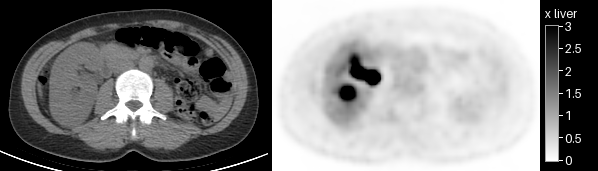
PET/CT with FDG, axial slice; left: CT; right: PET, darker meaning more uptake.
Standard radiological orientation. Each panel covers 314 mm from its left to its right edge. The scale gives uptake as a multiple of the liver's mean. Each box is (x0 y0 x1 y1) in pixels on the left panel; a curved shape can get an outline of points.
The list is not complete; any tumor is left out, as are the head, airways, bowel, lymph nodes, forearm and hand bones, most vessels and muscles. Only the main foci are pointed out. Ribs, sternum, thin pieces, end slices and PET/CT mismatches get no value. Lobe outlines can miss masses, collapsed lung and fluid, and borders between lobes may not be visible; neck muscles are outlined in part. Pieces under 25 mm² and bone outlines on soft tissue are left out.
Abdomen.
[{"structure": "right kidney", "location": "(50 44 95 120)", "uptake": "mean uptake 1.4 times the liver's"}, {"structure": "aorta", "location": "(138 55 154 70)", "uptake": "mean uptake 0.8 times the liver's"}, {"structure": "inferior vena cava", "location": "(114 61 132 70)"}, {"structure": "left deep back muscles", "location": "(139 121 186 148)", "uptake": "mean uptake 0.3 times the liver's"}, {"structure": "right deep back muscles", "location": "(82 120 129 148)", "uptake": "mean uptake 0.4 times the liver's"}, {"structure": "left psoas", "location": "(153 80 172 112)", "uptake": "mean uptake 0.3 times the liver's"}, {"structure": "right psoas", "location": "(95 81 113 111)", "uptake": "mean uptake 0.5 times the liver's"}, {"structure": "vertebra", "location": "(101 70 165 122)", "uptake": "mean uptake 0.8 times the liver's"}]
On PET there is increased uptake at (66 84 84 101) and (76 53 108 85), in or next to the right kidney (highest among them: peak above 3 times the liver's mean, the top of the scale).